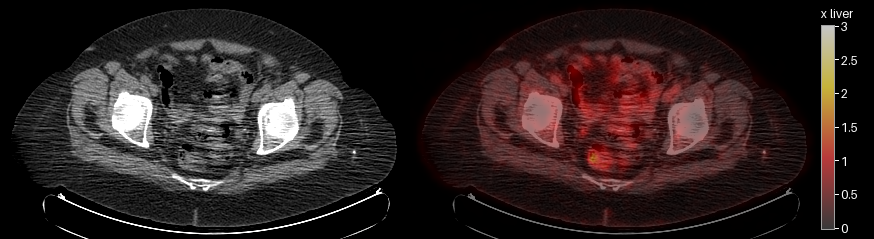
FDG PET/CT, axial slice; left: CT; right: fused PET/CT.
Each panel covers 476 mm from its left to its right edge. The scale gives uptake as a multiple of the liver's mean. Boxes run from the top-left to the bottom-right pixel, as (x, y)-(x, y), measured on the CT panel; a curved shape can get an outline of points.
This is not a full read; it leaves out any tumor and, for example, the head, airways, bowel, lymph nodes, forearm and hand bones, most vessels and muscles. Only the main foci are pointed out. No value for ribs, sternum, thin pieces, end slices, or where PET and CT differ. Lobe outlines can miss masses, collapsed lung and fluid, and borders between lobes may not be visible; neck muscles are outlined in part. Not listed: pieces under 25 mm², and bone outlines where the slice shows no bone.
Pelvis.
Structures:
Left external iliac or femoral artery: (262, 84)-(270, 92)
Right external iliac or femoral artery: (141, 76)-(149, 84)
Left external iliac or femoral vein: (251, 89)-(263, 102)
Right external iliac or femoral vein: (149, 84)-(157, 95)
Left gluteus maximus: outline (325, 148) (329, 148) (332, 155) (317, 170) (276, 180) (247, 191) (229, 189) (233, 182) (249, 171) (304, 158); mean uptake 0.3 times the liver's
Right gluteus maximus: outline (77, 138) (144, 160) (163, 171) (171, 182) (160, 185) (139, 180) (84, 160) (74, 150); mean uptake 0.3 times the liver's
Left gluteus medius: (307, 100)-(334, 150); mean uptake 0.3 times the liver's
Right gluteus medius: (70, 83)-(94, 136); mean uptake 0.4 times the liver's
Left gluteus minimus: (296, 96)-(315, 144); mean uptake 0.2 times the liver's
Right gluteus minimus: (94, 90)-(117, 136); mean uptake 0.3 times the liver's
Left iliopsoas: (263, 80)-(298, 101); mean uptake 0.3 times the liver's
Right iliopsoas: (114, 70)-(147, 95); mean uptake 0.4 times the liver's
Left ilium and acetabulum: (257, 98)-(297, 154); mean uptake 0.5 times the liver's
Right ilium and acetabulum: (112, 91)-(151, 147); mean uptake 0.6 times the liver's
Coccyx or lowest sacrum: outline (173, 174) (185, 180) (222, 182) (207, 189) (203, 189) (199, 185) (191, 188) (188, 184) (172, 177)
Left femur: (274, 115)-(296, 133)
Right femur: (115, 109)-(129, 122)